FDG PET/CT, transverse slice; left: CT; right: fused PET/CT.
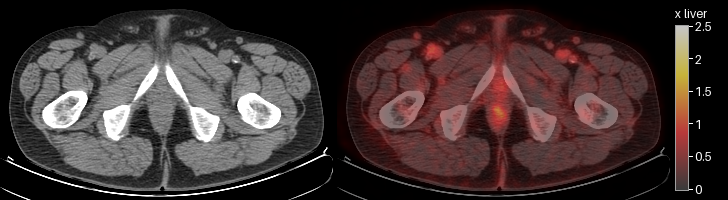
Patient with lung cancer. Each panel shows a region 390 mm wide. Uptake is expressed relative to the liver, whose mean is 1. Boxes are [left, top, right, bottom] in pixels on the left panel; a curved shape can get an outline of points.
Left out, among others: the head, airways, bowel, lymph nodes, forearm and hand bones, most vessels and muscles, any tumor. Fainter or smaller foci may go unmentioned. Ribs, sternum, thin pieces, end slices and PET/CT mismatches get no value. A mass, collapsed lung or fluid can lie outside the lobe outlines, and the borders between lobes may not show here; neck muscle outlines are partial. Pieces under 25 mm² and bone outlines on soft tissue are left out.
Pelvis.
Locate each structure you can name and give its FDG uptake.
The left gluteus maximus is at [178, 133, 286, 172], about 0.2 x liver. The right gluteus maximus is at [51, 134, 150, 174], about 0.3 x liver. Left iliopsoas muscle [239, 66, 258, 91]: about 0.3 x liver. Right iliopsoas muscle [63, 60, 85, 87]: about 0.3 x liver. Left ischium and pubis, outline 167,64 188,103 218,117 216,129 208,141 197,137 191,112 167,79, about 0.3 x liver. Right ischium [103, 105, 128, 139]: about 0.3 x liver. Right pubis at outline 154,66 157,67 157,72 153,81 135,99 141,83. The left femur is at [237, 93, 280, 129], about 0.3 x liver. Right femur, [42, 89, 87, 128], about 0.3 x liver.